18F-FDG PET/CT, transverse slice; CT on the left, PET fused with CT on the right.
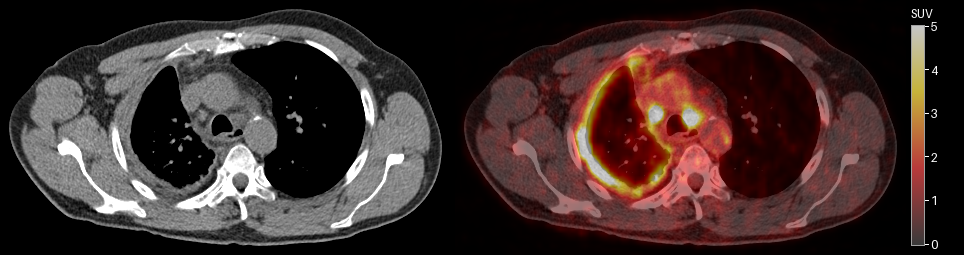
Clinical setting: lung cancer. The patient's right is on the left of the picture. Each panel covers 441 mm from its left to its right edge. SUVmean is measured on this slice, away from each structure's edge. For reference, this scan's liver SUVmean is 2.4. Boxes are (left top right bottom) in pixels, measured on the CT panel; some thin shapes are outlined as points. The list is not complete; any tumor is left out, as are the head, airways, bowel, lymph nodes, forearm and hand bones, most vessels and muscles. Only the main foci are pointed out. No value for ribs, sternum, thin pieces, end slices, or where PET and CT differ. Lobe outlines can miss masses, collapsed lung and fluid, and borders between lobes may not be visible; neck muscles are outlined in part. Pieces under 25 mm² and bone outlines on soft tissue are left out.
Thoracic level.
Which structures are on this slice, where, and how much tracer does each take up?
Left lower lobe, (265 144 355 197), SUVmean about 0.5, well below the liver. Left upper lobe (234 42 364 152): SUVmean about 0.5, well below the liver. Right upper lobe (131 67 213 192): SUVmean about 1.0 outside the focus, below the liver. Aorta, (243 118 276 154) and (203 75 238 108), SUVmean about 1.8, below the liver. Left deep back muscles, (248 198 278 221), SUVmean about 0.9. The right deep back muscles are at (203 198 236 221), SUVmean about 0.9. Left scapula at outline 390,154 402,154 403,158 388,168 382,185 354,212 350,224 332,226 347,217 373,193 383,178. The right scapula is at outline 64,138 78,147 85,171 101,189 117,199 135,201 144,215 127,210 98,210 103,198 78,162 71,155 61,154 57,148, SUVmean about 0.6. The sternum is at (215 33 244 53). Vertebrae (parts of two levels), (222 144 255 168) and outline 243,170 252,170 253,180 260,187 272,193 272,200 265,200 256,194 240,195 245,192 250,183 250,178 and outline 233,172 235,172 230,178 232,185 235,187 233,194 225,195 215,205 208,205 208,201 225,185 228,176 and (239 199 246 218), SUVmean about 1.4. The right ribs are at (165 50 181 60) and (113 130 127 167) and outline 219,171 224,173 225,178 205,203 189,208 179,205 207,191 218,179 and (133 181 156 197). Left ribs at (310 41 336 61) and (362 89 372 124) and (343 151 366 185) and (257 167 267 185).
Focal uptake in the chest, right of the midline, next to the right upper lobe, at (192 103 208 131): peak over SUV 5, where the scale ends. A focus of increased uptake lies in the chest, near the midline, next to the aorta, at (227 107 246 128); peak over SUV 5, where the scale ends. An area of increased uptake lies in the chest, right of the midline, next to the right upper lobe and a right rib, covering (121 75 171 190); peak over SUV 5, where the scale ends. A focus of increased uptake lies at the edge of the right upper lobe, at (194 165 209 183); peak over SUV 5, where the scale ends. Focal uptake in the chest, right of the midline, next to a right rib and the right upper lobe, at (174 58 184 69): peak SUV 4.3 in this picture. A focus of increased uptake lies in the chest, right of the midline, next to the right upper lobe, at (178 187 186 195); peak SUV 4.0 in this picture.